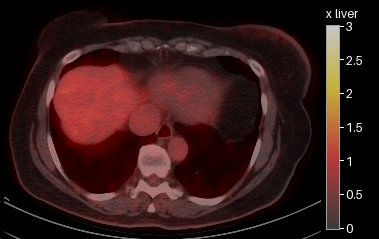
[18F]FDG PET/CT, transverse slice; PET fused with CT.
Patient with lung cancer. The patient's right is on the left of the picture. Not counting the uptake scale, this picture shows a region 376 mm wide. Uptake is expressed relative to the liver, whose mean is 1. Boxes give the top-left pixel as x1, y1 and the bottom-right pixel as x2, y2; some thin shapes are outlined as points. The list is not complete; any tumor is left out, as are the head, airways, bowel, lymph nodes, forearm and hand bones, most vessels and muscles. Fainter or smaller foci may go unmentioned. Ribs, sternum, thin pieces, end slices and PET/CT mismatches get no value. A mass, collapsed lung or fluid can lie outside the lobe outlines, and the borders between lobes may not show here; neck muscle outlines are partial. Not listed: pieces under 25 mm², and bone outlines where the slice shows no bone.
Level of the lung bases and upper abdomen.
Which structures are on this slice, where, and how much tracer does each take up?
Liver, x1=55 y1=65 x2=137 y2=142, mean uptake on this slice 1.0 times the whole liver's mean. Lower lobe of the left lung x1=175 y1=125 x2=257 y2=197 and x1=257 y1=111 x2=261 y2=123: about 0.3 x liver. The lower lobe of the right lung is at x1=49 y1=103 x2=155 y2=192, about 0.4 x liver. The middle lobe of the right lung is at x1=64 y1=49 x2=116 y2=70. Upper lobe of the left lung at x1=219 y1=56 x2=255 y2=78. Heart muscle at x1=179 y1=79 x2=220 y2=123. Right ventricle, x1=152 y1=68 x2=208 y2=105, about 0.5 x liver. Aorta, x1=169 y1=137 x2=187 y2=160, about 0.7 x liver. IVC x1=129 y1=106 x2=160 y2=134: about 0.8 x liver. The left paraspinal muscles are at x1=156 y1=196 x2=193 y2=215, about 0.3 x liver. The right paraspinal muscles are at x1=108 y1=194 x2=148 y2=211, about 0.3 x liver. Vertebrae (parts of three levels) at outline 149,145 162,148 167,155 168,162 157,154 145,155 140,162 142,167 147,169 145,171 147,174 145,174 140,166 138,156 141,148 and x1=146 y1=163 x2=169 y2=176 and x1=130 y1=182 x2=178 y2=198 and x1=148 y1=204 x2=153 y2=211. The right ribs are at x1=62 y1=50 x2=78 y2=64 and x1=47 y1=81 x2=53 y2=106 and x1=48 y1=137 x2=66 y2=179 and x1=88 y1=193 x2=115 y2=199. The left ribs are at x1=250 y1=61 x2=263 y2=77 and x1=261 y1=94 x2=266 y2=114 and x1=249 y1=139 x2=260 y2=168 and x1=189 y1=197 x2=223 y2=204.